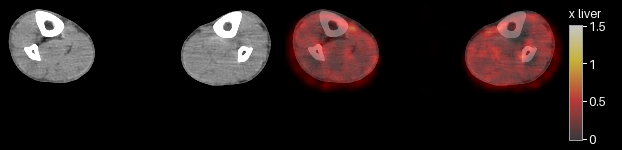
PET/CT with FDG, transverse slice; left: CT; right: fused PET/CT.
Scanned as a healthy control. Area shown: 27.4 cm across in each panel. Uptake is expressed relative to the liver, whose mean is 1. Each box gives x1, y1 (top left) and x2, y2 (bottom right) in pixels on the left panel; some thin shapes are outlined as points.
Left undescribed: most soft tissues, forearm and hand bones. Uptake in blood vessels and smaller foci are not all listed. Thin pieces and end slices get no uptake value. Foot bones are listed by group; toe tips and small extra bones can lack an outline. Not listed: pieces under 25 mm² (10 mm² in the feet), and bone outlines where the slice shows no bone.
Lower legs.
Left fibula at x1=237 y1=46 x2=252 y2=62. Right fibula at x1=24 y1=44 x2=40 y2=60. Left tibia, x1=213 y1=11 x2=241 y2=38, mean uptake 0.3 times the liver's. Right tibia, x1=35 y1=11 x2=63 y2=36, mean uptake 0.3 times the liver's.